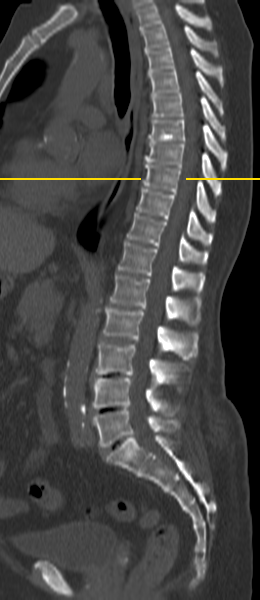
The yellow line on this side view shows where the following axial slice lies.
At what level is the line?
The line runs through the body of T9.
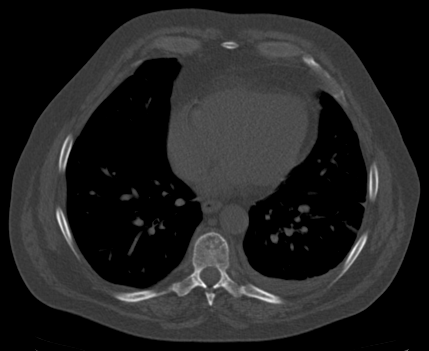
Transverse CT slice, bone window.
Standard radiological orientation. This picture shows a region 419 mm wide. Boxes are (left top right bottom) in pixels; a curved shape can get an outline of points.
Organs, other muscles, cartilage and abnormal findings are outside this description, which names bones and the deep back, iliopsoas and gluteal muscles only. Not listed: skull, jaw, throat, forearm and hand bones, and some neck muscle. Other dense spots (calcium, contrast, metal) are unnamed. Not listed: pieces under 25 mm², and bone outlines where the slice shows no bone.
The part of T8 is at (206 293 214 304). T9 at (177 233 240 296). Left rib 6: (334 90 346 104). The left rib 7 is at (369 163 377 201). Left rib 8 at outline 366,233 362,249 353,260 353,263 331,284 340,275 347,257 360,237. The left rib 9 is at (241 284 280 303) and (231 270 236 276). The right rib 7 is at (60 136 71 172). Right rib 8 at (57 208 79 259). Right rib 9 at outline 174,283 173,290 137,301 126,301 117,296 117,294 139,293 140,291 157,291 159,293 162,290 166,291. Sternum: (223 42 236 48). Left paraspinal muscles at (215 293 268 319). The right paraspinal muscles are at (152 293 203 316).